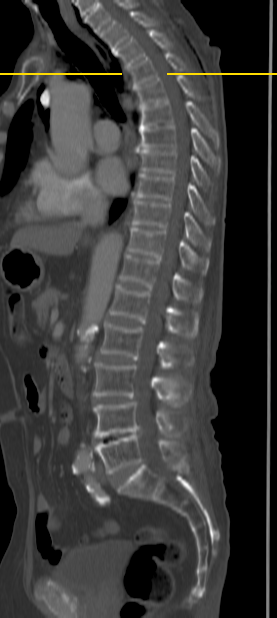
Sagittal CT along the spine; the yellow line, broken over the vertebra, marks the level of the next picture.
Level: T4.
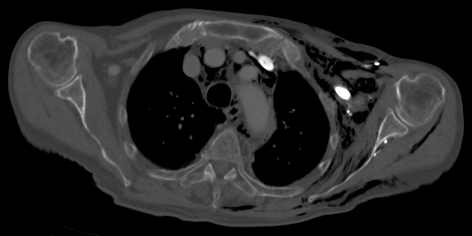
Transverse CT slice, bone window.
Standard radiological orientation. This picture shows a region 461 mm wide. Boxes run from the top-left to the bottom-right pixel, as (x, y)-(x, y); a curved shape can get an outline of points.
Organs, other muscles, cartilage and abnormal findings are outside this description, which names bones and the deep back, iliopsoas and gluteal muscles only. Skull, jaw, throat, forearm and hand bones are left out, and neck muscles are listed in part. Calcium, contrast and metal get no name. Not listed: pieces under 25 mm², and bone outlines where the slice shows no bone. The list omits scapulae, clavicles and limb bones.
T4: (206, 129)-(242, 162) and (212, 188)-(220, 207). Part of T5 at (181, 163)-(215, 185) and (235, 181)-(254, 196) and (224, 169)-(235, 179). Left rib 1 at (286, 43)-(306, 77). Left rib 2: (319, 90)-(331, 110). The left rib 3 is at (330, 134)-(337, 148). Left rib 4: (318, 160)-(329, 173). Left rib 5: outline (240, 163) (253, 180) (265, 187) (302, 190) (292, 196) (256, 193) (239, 174). Right rib 1: (166, 24)-(193, 48). Right rib 2 at (130, 45)-(154, 73). Right rib 3 at (119, 106)-(126, 125). Right rib 4 at (124, 143)-(135, 157). Right rib 5 at outline (205, 152) (204, 163) (190, 171) (182, 180) (178, 177) (175, 180) (150, 176) (150, 172) (159, 169) (164, 171) (182, 169) (183, 171) (197, 163). Sternum at (205, 21)-(276, 42). Left paraspinal muscles: (223, 186)-(248, 204). The right paraspinal muscles are at (179, 183)-(211, 202).